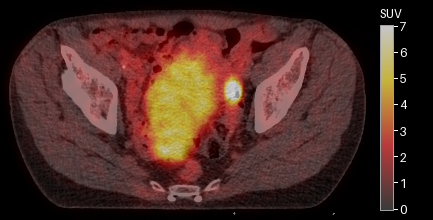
18F-FDG PET/CT, axial view; fused image.
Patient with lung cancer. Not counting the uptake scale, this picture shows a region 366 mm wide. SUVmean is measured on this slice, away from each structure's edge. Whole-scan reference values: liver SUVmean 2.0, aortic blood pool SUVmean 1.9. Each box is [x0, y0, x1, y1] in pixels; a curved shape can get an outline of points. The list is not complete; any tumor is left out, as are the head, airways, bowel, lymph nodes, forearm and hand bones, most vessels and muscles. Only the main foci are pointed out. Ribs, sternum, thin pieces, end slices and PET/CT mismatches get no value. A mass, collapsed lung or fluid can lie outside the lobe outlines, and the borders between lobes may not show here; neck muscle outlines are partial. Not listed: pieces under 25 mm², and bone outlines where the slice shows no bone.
Pelvic level.
[{"structure": "urinary bladder", "location": "[160, 60, 219, 103]", "uptake": "peak SUV 5.8 in this picture"}, {"structure": "left external iliac artery", "location": "[247, 59, 252, 67]"}, {"structure": "right external iliac artery", "location": "[121, 59, 127, 67]"}, {"structure": "left external iliac vein", "location": "[242, 66, 250, 78]"}, {"structure": "right external iliac vein", "location": "[124, 66, 132, 78]"}, {"structure": "left gluteus maximus", "location": "outline 342,116 346,119 340,139 329,158 314,172 269,189 243,193 228,193 224,189 225,183 238,174 257,168 268,160 297,153", "uptake": "SUVmean 0.6"}, {"structure": "right gluteus maximus", "location": "outline 25,113 57,139 138,177 149,186 149,195 96,189 57,170 37,149", "uptake": "SUVmean 0.6"}, {"structure": "left gluteus medius", "location": "outline 330,45 343,49 352,66 346,112 314,138 292,147 279,147 282,134 303,120 325,92 331,70", "uptake": "SUVmean 0.6"}, {"structure": "right gluteus medius", "location": "[17, 49, 70, 135] and [76, 137, 100, 150]", "uptake": "SUVmean 0.7"}, {"structure": "left gluteus minimus", "location": "outline 319,43 327,46 323,84 300,118 284,125 307,84 311,59", "uptake": "SUVmean 0.7"}, {"structure": "right gluteus minimus", "location": "outline 44,42 52,43 55,48 58,81 80,109 86,124 68,118 48,90 42,75 41,49", "uptake": "SUVmean 0.7"}, {"structure": "left iliopsoas", "location": "outline 299,28 306,33 306,38 283,64 266,78 258,81 251,78 254,65 265,51", "uptake": "SUVmean 0.9"}, {"structure": "right iliopsoas", "location": "outline 65,28 76,29 99,51 112,57 118,65 118,75 107,78 85,61 64,41 62,31", "uptake": "SUVmean 1.0"}, {"structure": "left ilium", "location": "[254, 48, 307, 132]", "uptake": "SUVmean 1.1"}, {"structure": "right ilium", "location": "[61, 45, 117, 133]", "uptake": "SUVmean 1.0"}, {"structure": "sacrum", "location": "[167, 185, 200, 201] and [204, 179, 218, 190] and [150, 182, 164, 190]", "uptake": "SUVmean 0.7"}]
On PET there is increased uptake at [148, 56, 212, 152], in or next to the urinary bladder (peak SUV 6.6 in this picture).
There is increased uptake at [224, 77, 241, 103] and [155, 150, 185, 159] (highest among them: peak above SUV 7, the top of the scale).